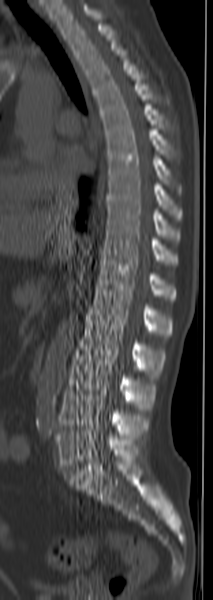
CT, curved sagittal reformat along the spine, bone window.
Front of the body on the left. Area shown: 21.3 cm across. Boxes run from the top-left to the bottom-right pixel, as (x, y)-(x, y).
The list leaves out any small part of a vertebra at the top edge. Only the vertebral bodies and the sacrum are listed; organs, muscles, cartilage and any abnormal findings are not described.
[{"structure": "C7", "location": "(48, 0)-(66, 16) (only partly shown)"}, {"structure": "T1", "location": "(57, 15)-(77, 34)"}, {"structure": "T2", "location": "(70, 33)-(87, 50)"}, {"structure": "T3", "location": "(79, 49)-(100, 70)"}, {"structure": "T4", "location": "(90, 69)-(111, 90)"}, {"structure": "T5", "location": "(97, 88)-(122, 109)"}, {"structure": "T6", "location": "(103, 110)-(130, 129)"}, {"structure": "T7", "location": "(108, 130)-(136, 154)"}, {"structure": "T8", "location": "(109, 155)-(138, 174)"}, {"structure": "T9", "location": "(109, 179)-(140, 199)"}, {"structure": "T10", "location": "(108, 200)-(140, 229)"}, {"structure": "T11", "location": "(105, 230)-(138, 259)"}, {"structure": "T12", "location": "(98, 260)-(136, 289)"}, {"structure": "L1", "location": "(93, 290)-(131, 320)"}, {"structure": "L2", "location": "(82, 320)-(122, 354)"}, {"structure": "L3", "location": "(71, 355)-(111, 389)"}, {"structure": "L4", "location": "(60, 395)-(101, 424)"}, {"structure": "L5", "location": "(57, 430)-(93, 464)"}, {"structure": "sacrum and coccyx", "location": "(70, 460)-(185, 584)"}]